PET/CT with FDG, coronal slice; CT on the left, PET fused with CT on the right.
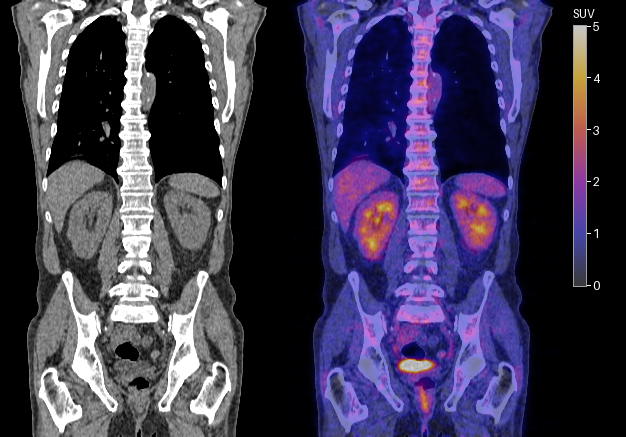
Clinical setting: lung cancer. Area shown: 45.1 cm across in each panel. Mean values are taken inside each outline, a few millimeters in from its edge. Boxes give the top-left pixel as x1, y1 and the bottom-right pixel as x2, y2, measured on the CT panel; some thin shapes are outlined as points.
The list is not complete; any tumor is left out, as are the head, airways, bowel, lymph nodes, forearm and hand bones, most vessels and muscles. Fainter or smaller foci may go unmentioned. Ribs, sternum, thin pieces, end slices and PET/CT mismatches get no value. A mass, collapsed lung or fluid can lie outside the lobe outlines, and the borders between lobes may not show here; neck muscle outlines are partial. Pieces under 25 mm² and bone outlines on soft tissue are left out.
The plane lies in the back part of the trunk.
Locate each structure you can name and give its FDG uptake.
Left kidney, x1=164 y1=191 x2=209 y2=247, mean SUV 2.6, above the liver. The right kidney is at x1=67 y1=191 x2=111 y2=258, mean SUV 2.6, above the liver. Liver, x1=46 y1=161 x2=103 y2=232, mean SUV 2.0. Lower lobe of the left lung, x1=149 y1=79 x2=221 y2=185, mean SUV 0.3, well below the liver. Lower lobe of the right lung, x1=48 y1=75 x2=124 y2=181, mean SUV 0.8, below the liver. Upper lobe of the left lung x1=145 y1=17 x2=210 y2=97: mean SUV 0.4, well below the liver. The upper lobe of the right lung is at x1=59 y1=17 x2=125 y2=108, mean SUV 0.6, well below the liver. Spleen x1=168 y1=173 x2=218 y2=196: mean SUV 1.8, similar to the liver. Aorta x1=142 y1=73 x2=155 y2=108: mean SUV 1.7, similar to the liver. The left gluteus medius is at x1=201 y1=281 x2=232 y2=359, mean SUV 1.0. Right gluteus medius, x1=36 y1=281 x2=66 y2=372, mean SUV 0.9. The left gluteus minimus is at x1=193 y1=315 x2=210 y2=359, mean SUV 1.1. The right gluteus minimus is at x1=54 y1=317 x2=77 y2=367, mean SUV 1.1. The left psoas muscle is at x1=153 y1=210 x2=171 y2=284, mean SUV 0.9. Left iliacus muscle x1=175 y1=287 x2=194 y2=310: mean SUV 0.8. Right psoas muscle x1=98 y1=204 x2=118 y2=284: mean SUV 1.1. Right iliacus muscle x1=74 y1=281 x2=92 y2=310: mean SUV 0.8. The left iliac bone, acetabulum and ischium are at outline 200,270 206,272 207,277 194,311 191,326 192,344 197,358 197,365 183,379 169,403 169,410 162,412 158,408 158,401 168,387 168,368 170,367 170,360 176,344 176,339 172,333 173,315 174,313 185,315 193,307 198,292 197,276, mean SUV 1.1. The right iliac bone, acetabulum and ischium are at outline 64,272 70,272 72,276 75,307 84,315 94,311 92,318 94,319 96,335 92,341 92,348 100,364 106,393 116,401 113,412 107,408 105,403 93,391 90,384 74,370 74,353 78,346 78,324 76,323 67,289 62,280, mean SUV 1.1. The sacrum is at x1=110 y1=304 x2=158 y2=322 and x1=96 y1=315 x2=99 y2=327, mean SUV 1.5. Left clavicle x1=193 y1=0 x2=218 y2=7: mean SUV 1.0. Right clavicle x1=55 y1=0 x2=84 y2=8: mean SUV 0.9. The left femur is at x1=190 y1=362 x2=230 y2=423, mean SUV 0.7. Right femur, x1=39 y1=368 x2=81 y2=432, mean SUV 0.8. Left humerus at x1=236 y1=0 x2=241 y2=7. Right humerus at x1=35 y1=4 x2=37 y2=7. The left scapula is at outline 219,6 228,13 225,52 233,62 235,83 232,112 226,121 222,121 223,109 228,98 223,59 223,38 220,32 211,23 205,22 203,18 204,9 213,11, mean SUV 1.1. Right scapula, outline 65,6 71,9 72,18 69,23 64,23 59,27 50,39 49,65 44,84 45,115 42,117 37,110 40,53 41,51 45,53 47,46 46,24 42,19 49,9 60,9 and x1=48 y1=0 x2=53 y2=1, mean SUV 1.0. Vertebrae (parts of 17 levels) x1=121 y1=0 x2=132 y2=8 and x1=144 y1=0 x2=165 y2=8 and x1=121 y1=9 x2=152 y2=29 and x1=128 y1=30 x2=146 y2=44 and x1=128 y1=45 x2=144 y2=59 and x1=125 y1=60 x2=143 y2=74 and x1=125 y1=75 x2=141 y2=87 and x1=123 y1=90 x2=139 y2=102 and x1=121 y1=103 x2=143 y2=117 and x1=121 y1=120 x2=148 y2=134 and x1=119 y1=133 x2=149 y2=151 and x1=117 y1=154 x2=151 y2=172 and x1=119 y1=171 x2=151 y2=188 and x1=120 y1=193 x2=152 y2=211 and x1=121 y1=216 x2=152 y2=233 and x1=123 y1=236 x2=149 y2=256 and x1=118 y1=261 x2=131 y2=271 and x1=139 y1=261 x2=151 y2=273 and x1=137 y1=276 x2=143 y2=278 and x1=109 y1=283 x2=157 y2=299: mean SUV 1.8. Right ribs at x1=101 y1=8 x2=119 y2=14 and x1=81 y1=15 x2=98 y2=27 and x1=123 y1=26 x2=126 y2=31 and x1=68 y1=36 x2=75 y2=42 and x1=62 y1=51 x2=68 y2=59 and x1=60 y1=68 x2=65 y2=76 and x1=56 y1=84 x2=61 y2=95 and x1=52 y1=101 x2=58 y2=113 and x1=51 y1=124 x2=56 y2=136 and x1=46 y1=148 x2=49 y2=158 and x1=43 y1=178 x2=45 y2=190 and x1=46 y1=212 x2=50 y2=220. The left ribs are at x1=153 y1=11 x2=165 y2=18 and x1=183 y1=17 x2=195 y2=25 and x1=197 y1=30 x2=203 y2=38 and x1=201 y1=45 x2=207 y2=53 and x1=204 y1=62 x2=211 y2=72 and x1=209 y1=81 x2=214 y2=89 and x1=212 y1=98 x2=218 y2=108 and x1=214 y1=120 x2=218 y2=132 and x1=219 y1=144 x2=222 y2=157 and x1=222 y1=176 x2=225 y2=188 and x1=217 y1=210 x2=221 y2=218.
On PET there is increased uptake at x1=191 y1=227 x2=195 y2=232 and x1=194 y1=208 x2=196 y2=211, in or next to the left kidney (brightest of these: SUV up to 4.3 here). On PET there is increased uptake at x1=84 y1=240 x2=88 y2=247 and x1=92 y1=204 x2=103 y2=209, in or next to the right kidney (brightest of these: SUV up to 4.5 here).
There is also increased uptake at x1=113 y1=360 x2=145 y2=370 (peak above the display maximum of SUV 5).